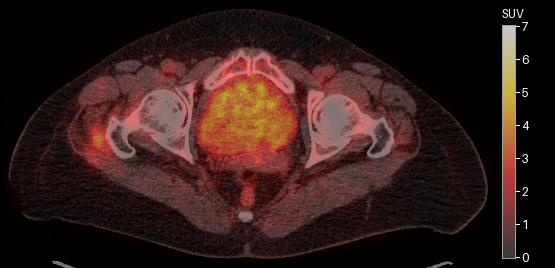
18F-FDG PET/CT, transverse slice; fused image.
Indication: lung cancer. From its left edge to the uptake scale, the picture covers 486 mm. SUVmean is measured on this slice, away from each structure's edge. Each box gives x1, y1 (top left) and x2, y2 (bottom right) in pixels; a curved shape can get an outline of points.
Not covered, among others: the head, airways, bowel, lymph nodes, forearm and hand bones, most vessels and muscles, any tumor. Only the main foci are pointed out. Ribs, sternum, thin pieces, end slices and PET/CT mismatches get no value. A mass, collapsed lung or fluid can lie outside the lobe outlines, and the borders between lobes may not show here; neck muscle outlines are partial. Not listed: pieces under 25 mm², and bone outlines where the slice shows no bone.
Pelvic level.
[{"structure": "bladder", "location": "x1=197 y1=75 x2=297 y2=151", "uptake": "SUV up to 4.9 here"}, {"structure": "left femoral artery", "location": "x1=325 y1=65 x2=334 y2=76"}, {"structure": "right femoral artery", "location": "x1=161 y1=60 x2=173 y2=70"}, {"structure": "left femoral vein", "location": "x1=314 y1=66 x2=325 y2=79"}, {"structure": "right femoral vein", "location": "x1=172 y1=63 x2=184 y2=75"}, {"structure": "left gluteus maximus", "location": "outline 394,156 399,157 399,164 384,184 329,208 284,235 275,236 268,232 266,219 269,214 301,186 349,166 381,162", "uptake": "mean SUV 0.7"}, {"structure": "right gluteus maximus", "location": "outline 97,156 160,169 185,180 217,206 224,217 224,228 211,232 171,205 118,184 101,170", "uptake": "mean SUV 0.7"}, {"structure": "right gluteus medius", "location": "x1=88 y1=120 x2=107 y2=148"}, {"structure": "left iliopsoas muscle", "location": "x1=329 y1=72 x2=368 y2=107", "uptake": "mean SUV 0.8"}, {"structure": "right iliopsoas muscle", "location": "x1=135 y1=68 x2=165 y2=85", "uptake": "mean SUV 0.9"}, {"structure": "left pelvic bone around the acetabulum", "location": "outline 311,89 322,92 322,101 314,105 319,127 328,136 345,137 348,141 333,155 305,167 311,155 308,121", "uptake": "mean SUV 1.1"}, {"structure": "left pubis", "location": "x1=252 y1=52 x2=294 y2=93", "uptake": "mean SUV 1.8"}, {"structure": "right iliac bone and acetabulum", "location": "x1=152 y1=83 x2=194 y2=162", "uptake": "mean SUV 1.0"}, {"structure": "right pubis", "location": "x1=203 y1=51 x2=250 y2=88", "uptake": "mean SUV 2.0"}, {"structure": "coccyx or lowest sacrum", "location": "x1=238 y1=211 x2=251 y2=221"}, {"structure": "left femur", "location": "x1=313 y1=94 x2=392 y2=158", "uptake": "mean SUV 0.8"}, {"structure": "right femur", "location": "x1=107 y1=89 x2=185 y2=158", "uptake": "mean SUV 0.8"}]
Increased uptake in or close to the bladder lies at x1=238 y1=84 x2=251 y2=99, x1=244 y1=84 x2=265 y2=118 and x1=254 y1=117 x2=266 y2=136; highest among them: SUV up to 4.9 here.